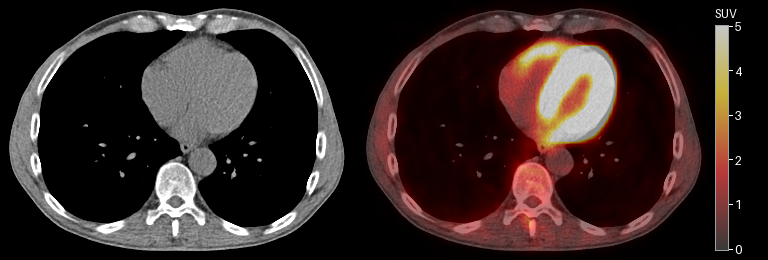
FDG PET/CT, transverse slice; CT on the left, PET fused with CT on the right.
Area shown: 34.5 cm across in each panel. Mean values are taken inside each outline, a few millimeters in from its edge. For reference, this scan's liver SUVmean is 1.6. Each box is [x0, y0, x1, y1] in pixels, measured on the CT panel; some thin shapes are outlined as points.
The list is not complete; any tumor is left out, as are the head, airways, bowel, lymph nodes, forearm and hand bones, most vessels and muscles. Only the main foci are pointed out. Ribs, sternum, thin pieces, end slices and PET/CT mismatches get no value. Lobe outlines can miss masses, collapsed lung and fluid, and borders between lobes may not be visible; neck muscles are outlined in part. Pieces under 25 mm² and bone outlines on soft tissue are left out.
The slice passes through the chest.
| Structure | Location | Uptake |
|---|---|---|
| left lower lobe | [199, 100, 317, 225] | SUVmean about 0.4, well below the liver |
| right lower lobe | [39, 94, 169, 222] and [174, 150, 180, 156] | SUVmean about 0.3, well below the liver |
| right middle lobe | [45, 31, 183, 102] | SUVmean about 0.3, well below the liver |
| left upper lobe | [221, 29, 314, 116] | SUVmean about 0.2, well below the liver |
| myocardium | outline 230,51 246,52 257,62 261,74 260,93 246,121 235,130 219,135 213,129 232,122 250,101 254,85 250,63 240,56 228,59 193,108 190,96 210,66 | over SUV 5, where the scale ends |
| left atrium | [176, 111, 212, 139] | SUVmean about 3.4, well above the liver |
| right atrium | [141, 66, 187, 125] | SUVmean about 1.4, similar to the liver |
| left ventricle | [193, 57, 253, 128] | over SUV 5, where the scale ends |
| right ventricle | [164, 39, 229, 98] | SUVmean about 4.1, well above the liver |
| aorta | [188, 148, 217, 176] | SUVmean about 0.8, below the liver |
| left deep back muscles | [181, 217, 227, 242] | SUVmean about 0.8 |
| right deep back muscles | [125, 219, 170, 242] | SUVmean about 0.7 |
| sternum | [166, 19, 197, 30] | - |
| vertebrae (parts of two levels) | [147, 163, 204, 224] and [173, 219, 178, 233] | SUVmean about 1.8 |
| right ribs | [37, 62, 58, 95] and [31, 114, 38, 141] and [31, 154, 41, 176] and [45, 194, 72, 219] and [99, 220, 123, 232] | - |
| left ribs | outline 301,56 304,56 314,71 321,92 321,105 318,104 313,86 299,59 and [316, 132, 324, 158] and [307, 172, 317, 195] and [264, 213, 294, 233] and [222, 220, 246, 233] | - |